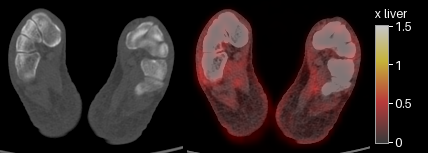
FDG PET/CT, axial view (bone window); CT on the left, PET fused with CT on the right.
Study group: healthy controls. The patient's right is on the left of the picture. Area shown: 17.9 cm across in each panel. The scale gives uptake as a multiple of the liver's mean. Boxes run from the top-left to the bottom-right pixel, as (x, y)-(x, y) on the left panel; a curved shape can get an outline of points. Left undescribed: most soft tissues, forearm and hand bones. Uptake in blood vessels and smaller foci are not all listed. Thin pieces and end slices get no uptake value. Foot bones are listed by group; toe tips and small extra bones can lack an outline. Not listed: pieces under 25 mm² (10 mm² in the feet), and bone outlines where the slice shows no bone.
The slice passes through the ankles or feet.
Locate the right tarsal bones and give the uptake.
At (15, 12)-(60, 83); mean uptake 0.1 times the liver's.
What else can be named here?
Left tarsal bones: (125, 21)-(168, 96); mean uptake 0.1 times the liver's